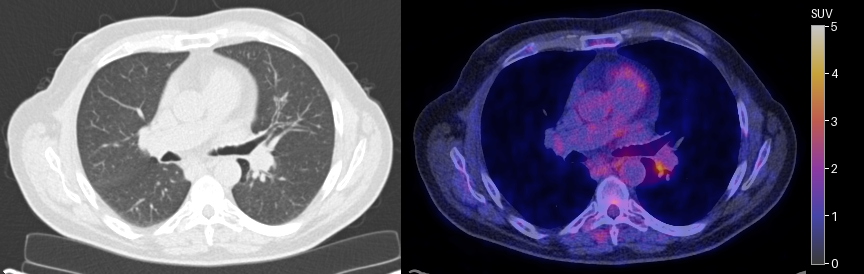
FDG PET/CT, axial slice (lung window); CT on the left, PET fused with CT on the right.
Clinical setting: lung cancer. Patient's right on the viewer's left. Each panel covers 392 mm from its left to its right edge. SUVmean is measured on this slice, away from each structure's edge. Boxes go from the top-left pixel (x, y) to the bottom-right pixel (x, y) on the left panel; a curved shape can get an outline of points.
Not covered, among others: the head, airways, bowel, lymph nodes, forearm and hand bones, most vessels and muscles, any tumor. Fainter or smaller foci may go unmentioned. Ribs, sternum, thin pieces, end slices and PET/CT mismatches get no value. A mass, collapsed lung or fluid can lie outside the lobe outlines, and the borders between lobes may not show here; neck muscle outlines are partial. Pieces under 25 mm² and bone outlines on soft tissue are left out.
Chest.
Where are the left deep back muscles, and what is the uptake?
At (214, 227) to (255, 244); SUVmean about 1.1.
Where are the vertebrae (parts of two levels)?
Outline (216, 184) (223, 192) (221, 211) (238, 219) (241, 229) (237, 231) (221, 221) (199, 221) (181, 229) (182, 221) (194, 212) (194, 190) (197, 196) (204, 196) and (205, 225) to (212, 243).
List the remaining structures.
Right ribs: (97, 49) to (124, 66) and (77, 175) to (96, 208) and outline (187, 203) (191, 206) (188, 215) (184, 216) (170, 231) (157, 231) and (107, 218) to (141, 238)
Left scapula: outline (360, 142) (364, 143) (362, 158) (348, 181) (339, 189) (337, 186) (345, 176)
Left ribs: (270, 38) to (300, 55) and (333, 102) to (341, 135) and (322, 162) to (340, 198) and outline (226, 200) (260, 224) (270, 227) (298, 226) (287, 234) (262, 234) (245, 226) (234, 214) (229, 213) (224, 207)
Left upper lobe: (213, 41) to (333, 157); SUVmean about 0.5
Right lower lobe: (94, 162) to (190, 228); SUVmean about 0.5
Right deep back muscles: (165, 229) to (204, 248); SUVmean about 1.5
Aorta: (173, 92) to (204, 120) and (214, 158) to (240, 186); SUVmean about 1.5
Left lower lobe: (231, 150) to (332, 224) and (237, 159) to (248, 172); SUVmean about 0.5
Right upper lobe: (76, 52) to (189, 187); SUVmean about 0.4
Right atrium: (162, 87) to (172, 103)
Sternum: (174, 33) to (215, 49)
Pulmonary artery: outline (210, 67) (229, 68) (240, 79) (240, 91) (232, 109) (216, 122) (200, 143) (180, 151) (151, 151) (148, 141) (153, 136) (207, 117) (207, 102) (199, 83) (199, 73) and (256, 152) to (272, 167); SUVmean about 1.5
Right scapula: outline (48, 148) (58, 157) (66, 187) (79, 198) (79, 201) (67, 194) (60, 175) (49, 164) (45, 155)
There is a focus of increased uptake in the chest, left of the midline, next to the left lower lobe and the pulmonary artery (peak SUV 3.7 in this picture), at (249, 163) to (261, 174).